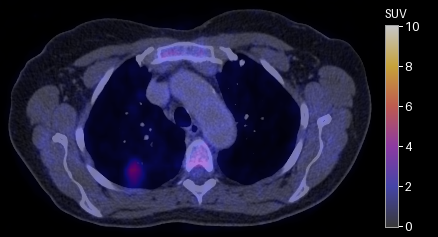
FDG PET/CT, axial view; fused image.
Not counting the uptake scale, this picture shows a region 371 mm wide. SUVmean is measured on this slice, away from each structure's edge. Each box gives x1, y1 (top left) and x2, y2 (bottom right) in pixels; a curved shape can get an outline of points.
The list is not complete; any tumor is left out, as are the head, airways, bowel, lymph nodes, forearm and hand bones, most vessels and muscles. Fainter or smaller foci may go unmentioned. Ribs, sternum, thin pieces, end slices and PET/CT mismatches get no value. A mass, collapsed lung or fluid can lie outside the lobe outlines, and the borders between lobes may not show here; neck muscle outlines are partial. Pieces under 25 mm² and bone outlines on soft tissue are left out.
The slice passes through the chest.
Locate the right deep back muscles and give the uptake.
At x1=164 y1=188 x2=195 y2=206; SUVmean 0.8.
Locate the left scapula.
Outline 327,114 330,116 330,121 321,130 321,152 310,165 305,177 307,190 298,198 291,200 308,165 319,151 317,121.
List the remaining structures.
Right upper lobe: x1=85 y1=60 x2=184 y2=186; SUVmean 0.7 outside the focus
Vertebra: x1=185 y1=140 x2=212 y2=170 and x1=184 y1=180 x2=215 y2=201; SUVmean 2.6
Right scapula: outline 57,133 64,135 67,140 67,168 98,211 98,215 82,207 80,189 64,167 64,148 53,140
Sternum: x1=157 y1=42 x2=213 y2=61
Left ribs: x1=221 y1=48 x2=236 y2=59 and x1=262 y1=60 x2=283 y2=84 and x1=301 y1=105 x2=307 y2=127 and x1=282 y1=143 x2=301 y2=172
Right ribs: x1=136 y1=53 x2=144 y2=64 and x1=91 y1=70 x2=112 y2=104 and x1=76 y1=130 x2=84 y2=150 and x1=88 y1=167 x2=115 y2=189
Left lower lobe: x1=217 y1=154 x2=273 y2=183
Left deep back muscles: x1=205 y1=187 x2=233 y2=206; SUVmean 0.8
Left upper lobe: x1=217 y1=59 x2=299 y2=170; SUVmean 0.5
Aorta: x1=171 y1=71 x2=235 y2=147; SUVmean 1.4
A focus of increased uptake lies at the edge of the right upper lobe, at x1=128 y1=162 x2=140 y2=180; peak SUV 4.4 in this picture.